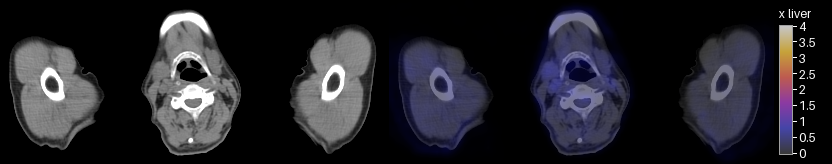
FDG PET/CT, transverse slice; CT on the left, PET fused with CT on the right.
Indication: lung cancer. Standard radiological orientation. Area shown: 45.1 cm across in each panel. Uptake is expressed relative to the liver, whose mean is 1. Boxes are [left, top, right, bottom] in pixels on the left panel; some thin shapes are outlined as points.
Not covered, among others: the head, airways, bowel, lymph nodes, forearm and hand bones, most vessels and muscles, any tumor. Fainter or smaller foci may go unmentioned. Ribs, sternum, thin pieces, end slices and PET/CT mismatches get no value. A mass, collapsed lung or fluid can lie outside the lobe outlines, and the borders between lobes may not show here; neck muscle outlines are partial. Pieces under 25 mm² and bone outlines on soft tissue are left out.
Level of the middle cervical spine.
| Structure | Location | Uptake |
|---|---|---|
| left humerus | [322, 65, 344, 100] | mean uptake 0.2 times the liver's |
| right humerus | [41, 67, 63, 100] | mean uptake 0.3 times the liver's |
| cervical vertebra | [171, 85, 213, 118] | - |